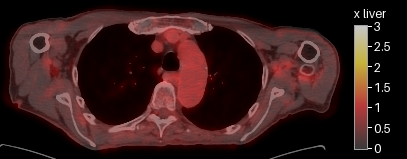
[18F]FDG PET/CT, axial slice; fused image.
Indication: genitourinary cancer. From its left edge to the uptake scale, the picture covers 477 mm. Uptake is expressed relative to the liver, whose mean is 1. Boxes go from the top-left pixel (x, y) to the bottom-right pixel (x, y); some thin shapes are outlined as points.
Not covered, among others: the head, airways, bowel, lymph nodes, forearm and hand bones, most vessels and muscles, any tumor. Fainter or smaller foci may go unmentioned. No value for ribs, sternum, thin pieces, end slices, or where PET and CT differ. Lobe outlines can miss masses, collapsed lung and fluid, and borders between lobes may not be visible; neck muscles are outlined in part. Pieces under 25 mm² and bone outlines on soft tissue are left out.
The slice passes through the chest.
[{"structure": "left lower lobe", "location": "(182, 104) to (238, 129)", "uptake": "mean uptake 0.2 times the liver's"}, {"structure": "right lower lobe", "location": "outline (147, 97) (150, 97) (144, 108) (129, 120) (111, 124) (101, 119) (129, 109)"}, {"structure": "left upper lobe", "location": "(197, 29) to (260, 117)", "uptake": "mean uptake 0.1 times the liver's"}, {"structure": "right upper lobe", "location": "(78, 26) to (162, 118)", "uptake": "mean uptake 0.1 times the liver's"}, {"structure": "aorta", "location": "(178, 47) to (207, 106)", "uptake": "mean uptake 0.9 times the liver's"}, {"structure": "left deep back muscles", "location": "(165, 125) to (187, 138)", "uptake": "mean uptake 0.5 times the liver's"}, {"structure": "right deep back muscles", "location": "(138, 124) to (157, 137)", "uptake": "mean uptake 0.5 times the liver's"}, {"structure": "left humerus", "location": "(298, 41) to (319, 64)", "uptake": "mean uptake 0.2 times the liver's"}, {"structure": "right humerus", "location": "(29, 32) to (49, 52)", "uptake": "mean uptake 0.2 times the liver's"}, {"structure": "left scapula", "location": "outline (274, 87) (282, 89) (282, 95) (275, 97) (271, 101) (261, 122) (242, 140) (242, 137) (256, 126) (265, 113) (270, 100) (271, 91)"}, {"structure": "right scapula", "location": "outline (64, 92) (70, 96) (72, 115) (78, 130) (94, 145) (91, 145) (77, 131) (69, 107) (57, 99) (57, 96)", "uptake": "mean uptake 0.3 times the liver's"}, {"structure": "sternum", "location": "(152, 16) to (193, 31)"}, {"structure": "vertebrae (parts of two levels)", "location": "(151, 83) to (175, 109) and (149, 114) to (158, 118) and outline (149, 117) (151, 119) (158, 120) (167, 120) (174, 117) (175, 120) (168, 124) (160, 135) (157, 124) (153, 120) (149, 120) and (137, 125) to (144, 128)", "uptake": "mean uptake 0.6 times the liver's"}, {"structure": "right ribs", "location": "(128, 23) to (136, 33) and (88, 26) to (102, 40) and (73, 65) to (77, 84) and (76, 96) to (82, 107) and outline (149, 108) (148, 114) (140, 120) (133, 129) (108, 131) (114, 126) (125, 124) (126, 122) (142, 116) and (83, 113) to (93, 124)"}, {"structure": "left ribs", "location": "(237, 30) to (254, 45) and (262, 65) to (267, 86) and (249, 103) to (258, 116) and (226, 125) to (239, 133)"}]